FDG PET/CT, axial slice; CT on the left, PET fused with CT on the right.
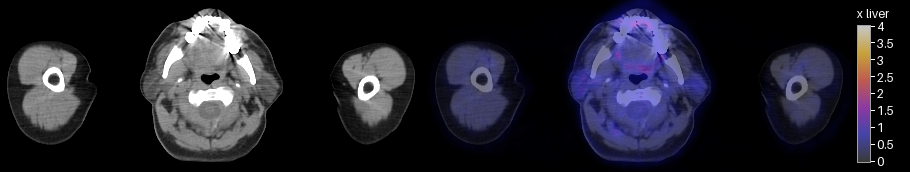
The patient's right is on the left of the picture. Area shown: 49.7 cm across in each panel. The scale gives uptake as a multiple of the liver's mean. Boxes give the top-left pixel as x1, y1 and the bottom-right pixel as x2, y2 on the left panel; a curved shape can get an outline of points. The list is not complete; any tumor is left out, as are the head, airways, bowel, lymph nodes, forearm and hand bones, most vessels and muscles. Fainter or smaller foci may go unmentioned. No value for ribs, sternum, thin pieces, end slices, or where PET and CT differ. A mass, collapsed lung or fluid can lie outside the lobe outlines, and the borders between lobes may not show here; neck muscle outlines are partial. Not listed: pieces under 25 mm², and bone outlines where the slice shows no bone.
Level of the upper cervical spine.
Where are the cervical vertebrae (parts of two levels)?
At x1=195 y1=88 x2=225 y2=104 and x1=225 y1=91 x2=231 y2=103 and x1=189 y1=92 x2=195 y2=102.
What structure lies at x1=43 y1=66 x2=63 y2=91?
Right humerus, mean uptake 0.2 times the liver's.
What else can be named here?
Left humerus: x1=359 y1=75 x2=379 y2=99; mean uptake 0.2 times the liver's